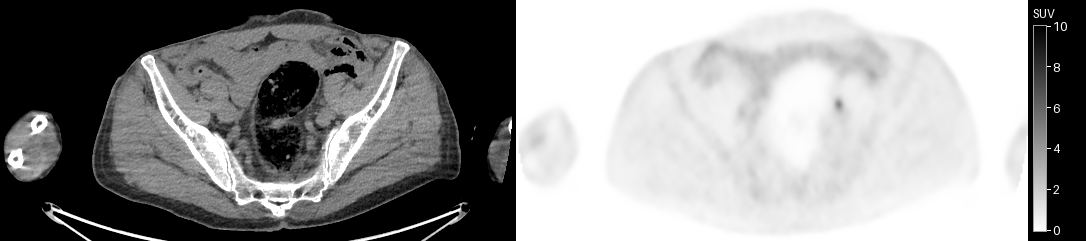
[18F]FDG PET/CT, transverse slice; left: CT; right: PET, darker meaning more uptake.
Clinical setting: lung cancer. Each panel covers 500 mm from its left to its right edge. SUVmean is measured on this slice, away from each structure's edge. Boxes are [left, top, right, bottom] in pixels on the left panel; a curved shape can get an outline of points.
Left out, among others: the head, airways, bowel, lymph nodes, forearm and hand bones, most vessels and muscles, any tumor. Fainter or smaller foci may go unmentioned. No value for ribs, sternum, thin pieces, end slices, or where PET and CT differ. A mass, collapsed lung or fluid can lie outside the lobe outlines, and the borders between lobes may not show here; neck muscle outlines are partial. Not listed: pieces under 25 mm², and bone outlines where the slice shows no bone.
Pelvis.
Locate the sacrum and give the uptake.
Outline 331,131 334,133 327,148 327,184 319,200 299,199 279,216 258,200 245,203 236,200 228,163 217,138 223,140 249,180 297,184 308,180 317,171; SUVmean about 1.4.
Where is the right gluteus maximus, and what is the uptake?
Outline 119,151 152,159 225,193 236,207 236,213 220,214 136,185 119,170 116,163; SUVmean about 0.8.
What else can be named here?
Right iliopsoas: [165, 74, 226, 123]; SUVmean about 0.7
Right gluteus medius: outline 125,86 135,89 140,108 157,134 192,159 196,163 194,168 153,153 117,149 113,134 115,110 118,94; SUVmean about 0.8
Right ilium: outline 148,55 153,58 178,108 215,139 225,161 229,187 222,188 212,179 183,138 164,118 151,79 141,63; SUVmean about 1.1
Left iliac vein: [316, 109, 334, 125]; SUVmean about 1.6
Left ilium: outline 399,41 409,48 399,65 389,103 341,175 329,184 330,144 343,123 373,98 391,65 394,47; SUVmean about 1.1
Left gluteus minimus: outline 407,56 414,66 407,93 389,119 379,128 374,128 395,91 401,65; SUVmean about 0.8
Left gluteus medius: [362, 66, 436, 160]; SUVmean about 0.9
Right gluteus minimus: outline 140,73 145,75 157,109 181,139 183,148 167,139 146,114 138,92; SUVmean about 0.7
Left iliopsoas: [323, 53, 391, 114]; SUVmean about 0.7
Right iliac vein: [218, 107, 234, 122]
Left gluteus maximus: outline 427,140 434,143 437,151 431,165 373,188 339,208 324,209 326,197 361,171; SUVmean about 0.8
Right iliac artery: [224, 103, 231, 108]